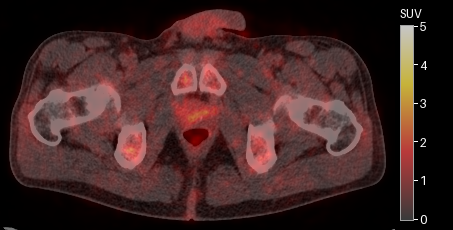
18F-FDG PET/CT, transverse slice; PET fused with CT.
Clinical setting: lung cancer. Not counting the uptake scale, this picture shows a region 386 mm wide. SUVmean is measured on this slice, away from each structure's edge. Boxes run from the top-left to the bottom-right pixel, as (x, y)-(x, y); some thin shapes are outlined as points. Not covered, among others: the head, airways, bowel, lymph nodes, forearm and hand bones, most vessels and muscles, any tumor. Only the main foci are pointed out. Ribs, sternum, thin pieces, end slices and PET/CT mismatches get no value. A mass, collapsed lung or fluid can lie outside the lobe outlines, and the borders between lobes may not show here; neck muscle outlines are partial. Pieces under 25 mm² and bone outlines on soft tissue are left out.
The slice passes through the pelvis.
Outlined structures:
Right femoral artery: (119, 54)-(126, 61)
Left gluteus maximus: (208, 153)-(366, 204); SUVmean 0.5
Right gluteus maximus: (22, 144)-(177, 201); SUVmean 0.4
Left iliopsoas: (282, 60)-(323, 93); SUVmean 0.6
Right iliopsoas: (74, 54)-(115, 78); SUVmean 0.5
Left ischium: (247, 124)-(275, 173); SUVmean 1.3
Left pubic bone: (199, 62)-(226, 95); SUVmean 1.4
Right ischium: (114, 122)-(146, 169); SUVmean 1.3
Right pubic bone: (171, 64)-(197, 95); SUVmean 1.4
Left femur: (273, 92)-(361, 156); SUVmean 0.4
Right femur: (28, 83)-(121, 145); SUVmean 0.5